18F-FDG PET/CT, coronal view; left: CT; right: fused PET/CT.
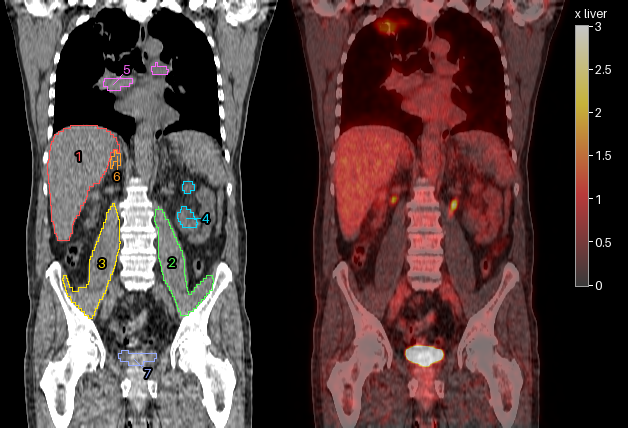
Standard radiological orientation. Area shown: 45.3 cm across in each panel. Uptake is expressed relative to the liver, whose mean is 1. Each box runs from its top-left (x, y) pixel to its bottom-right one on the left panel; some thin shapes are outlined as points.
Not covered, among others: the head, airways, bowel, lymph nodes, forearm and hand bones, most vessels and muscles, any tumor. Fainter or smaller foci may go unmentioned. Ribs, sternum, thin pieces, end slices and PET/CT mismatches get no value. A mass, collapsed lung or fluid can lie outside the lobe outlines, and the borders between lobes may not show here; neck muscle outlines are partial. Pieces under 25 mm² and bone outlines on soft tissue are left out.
The plane lies in the middle of the trunk.
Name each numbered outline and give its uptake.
1: liver, mean uptake on this slice 1.1 times the whole liver's mean
2: left iliopsoas, mean uptake 0.3 times the liver's
3: right iliopsoas, mean uptake 0.3 times the liver's
4: left kidney
5: pulmonary artery, mean uptake 0.8 times the liver's
6: right adrenal gland
7: urinary bladder, peak over 3 x liver, where the scale ends
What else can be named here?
Left adrenal gland: (163, 153) to (167, 165)
Right kidney: (84, 209) to (95, 227) and (90, 187) to (99, 202)
Left lower lobe: (156, 106) to (220, 143) and (165, 97) to (172, 105); mean uptake 0.4 times the liver's
Right lower lobe: (53, 97) to (134, 140); mean uptake 0.4 times the liver's
Right middle lobe: (54, 81) to (108, 108); mean uptake 0.3 times the liver's
Left upper lobe: (148, 9) to (217, 111); mean uptake 0.3 times the liver's
Right upper lobe: (56, 9) to (138, 86); mean uptake 0.3 times the liver's
Spleen: (168, 131) to (226, 186); mean uptake 0.6 times the liver's
Left atrium: (123, 87) to (155, 115); mean uptake 0.8 times the liver's
Aorta: (134, 122) to (152, 177) and (147, 41) to (162, 52); mean uptake 0.8 times the liver's
Left iliac vein: (154, 281) to (173, 315)
Right iliac vein: (101, 278) to (119, 321); mean uptake 0.9 times the liver's
Left gluteus medius: (222, 284) to (239, 358); mean uptake 0.3 times the liver's
Right gluteus medius: (33, 281) to (53, 365); mean uptake 0.3 times the liver's
Left gluteus minimus: (209, 300) to (223, 352); mean uptake 0.3 times the liver's
Right gluteus minimus: (50, 297) to (66, 358); mean uptake 0.4 times the liver's
Left ilium and acetabulum: outline (221, 262) (231, 272) (231, 280) (223, 287) (223, 290) (220, 291) (209, 309) (206, 322) (206, 336) (209, 337) (209, 343) (206, 346) (201, 346) (200, 343) (190, 343) (181, 352) (176, 352) (174, 368) (172, 368) (170, 350) (174, 343) (174, 337) (183, 319) (189, 315) (189, 312) (196, 309) (212, 290) (216, 280) (216, 272); mean uptake 0.4 times the liver's
Left pubic bone: (147, 381) to (156, 396)
Right ilium and acetabulum: outline (52, 262) (58, 262) (61, 283) (66, 296) (69, 297) (72, 303) (75, 303) (81, 312) (84, 312) (84, 315) (92, 322) (97, 331) (99, 340) (105, 350) (102, 368) (100, 368) (100, 356) (97, 355) (94, 349) (70, 349) (67, 343) (69, 331) (65, 312) (50, 278) (46, 277) (46, 272); mean uptake 0.5 times the liver's
Right pubic bone: (121, 378) to (130, 396)
Sacrum: (125, 281) to (149, 290)
Left clavicle: (190, 0) to (202, 8)
Right clavicle: (84, 0) to (94, 5)
Left femur: (179, 341) to (234, 427); mean uptake 0.3 times the liver's
Right femur: (40, 341) to (97, 427); mean uptake 0.4 times the liver's
Left humerus: (223, 0) to (256, 21); mean uptake 0.2 times the liver's
Right humerus: (24, 0) to (58, 15); mean uptake 0.3 times the liver's
Left scapula: (226, 16) to (237, 24) and (207, 0) to (215, 5)
Right scapula: (68, 0) to (75, 5)
Vertebrae (parts of 7 levels): (121, 0) to (155, 15) and (133, 16) to (144, 21) and (132, 178) to (137, 180) and (125, 187) to (150, 205) and (120, 212) to (153, 230) and (122, 234) to (154, 252) and (120, 256) to (154, 277); mean uptake 0.8 times the liver's
Right ribs: (109, 0) to (116, 2) and (76, 16) to (87, 24) and (62, 34) to (66, 43) and (54, 53) to (58, 65) and (51, 72) to (55, 83) and (49, 87) to (54, 99) and (49, 106) to (53, 118) and (48, 125) to (51, 140) and (43, 153) to (47, 161) and (43, 184) to (46, 193)
Left ribs: (160, 0) to (179, 11) and (196, 22) to (204, 30) and (207, 37) to (213, 46) and (215, 56) to (219, 68) and (217, 75) to (221, 83) and (218, 91) to (223, 99) and (219, 106) to (223, 118) and (221, 128) to (224, 140) and (225, 150) to (228, 161) and (227, 184) to (231, 193)
There is a focus of increased uptake in the right lung field, in or next to the right upper lobe (peak uptake 1.7 times the liver's mean), at (92, 19) to (108, 30).
Further areas of uptake in the abdomen or pelvis: (165, 200) to (168, 208) and (106, 197) to (108, 199); highest among them: peak uptake 2.8 times the liver's mean.